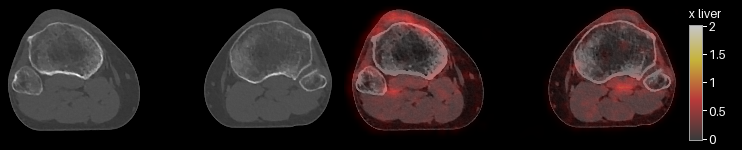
18F-FDG PET/CT, axial view (bone window); left: CT; right: fused PET/CT.
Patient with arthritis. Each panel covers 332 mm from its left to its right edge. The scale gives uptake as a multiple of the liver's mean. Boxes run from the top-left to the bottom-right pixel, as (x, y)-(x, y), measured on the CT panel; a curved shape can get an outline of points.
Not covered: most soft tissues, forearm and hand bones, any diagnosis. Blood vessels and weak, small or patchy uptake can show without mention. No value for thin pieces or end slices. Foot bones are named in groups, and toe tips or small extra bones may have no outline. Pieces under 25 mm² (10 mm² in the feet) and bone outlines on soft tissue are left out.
Level of the knees.
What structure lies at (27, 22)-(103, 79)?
Right tibia, mean uptake 0.1 times the liver's.
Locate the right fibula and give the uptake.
At (12, 67)-(42, 93); mean uptake 0.1 times the liver's.
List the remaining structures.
Left fibula: (299, 67)-(326, 90); mean uptake 0.1 times the liver's
Left tibia: (230, 19)-(313, 82); mean uptake 0.1 times the liver's